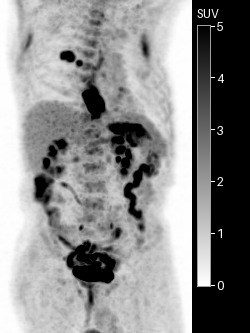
FDG PET of the trunk, maximum intensity projection, right anterior oblique view, rotated 25°, shoulders to thighs, in inverted gray scale.
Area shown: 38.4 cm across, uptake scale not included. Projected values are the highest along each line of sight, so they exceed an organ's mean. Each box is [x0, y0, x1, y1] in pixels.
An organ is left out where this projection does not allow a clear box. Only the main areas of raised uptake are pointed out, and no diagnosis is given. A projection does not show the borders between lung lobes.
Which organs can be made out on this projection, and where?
Organs that stand out:
Liver: [21, 100, 125, 177]; projected value about SUV 2.3
Stomach: [85, 119, 158, 155]; peak above SUV 5, the top of the scale
Left kidney: [104, 122, 141, 182]; peak above SUV 5, the top of the scale
Right kidney: [34, 131, 75, 182]; peak above SUV 5, the top of the scale
Urinary bladder: [70, 254, 116, 287]; peak above SUV 5, the top of the scale
Increased uptake in the chest, near the midline covers [81, 49, 106, 121] (peak above SUV 5, the top of the scale). Focal uptake in the right lung field, in or next to the right upper lobe, at [60, 50, 75, 62]: peak above SUV 5, the top of the scale. A focus of increased uptake lies in the right lung field, in or next to the right upper lobe, at [75, 60, 83, 68]; peak above SUV 5, the top of the scale. A focus of increased uptake lies in the chest, left of the midline, at [139, 34, 150, 59]; peak SUV 4.8 in this picture. There is a focus of increased uptake in the chest, right of the midline (peak SUV 3.6 in this picture), at [24, 34, 32, 50].
Further increased uptake at [33, 173, 53, 204], [86, 284, 93, 305], [58, 235, 71, 246] and [114, 227, 121, 239] (highest among them: peak above SUV 5, the top of the scale) lies outside the named organs, though on this projection it may overlap them. There is also increased uptake at [123, 163, 154, 219] and [66, 244, 107, 269] on this projection (highest among them: peak above SUV 5, the top of the scale).